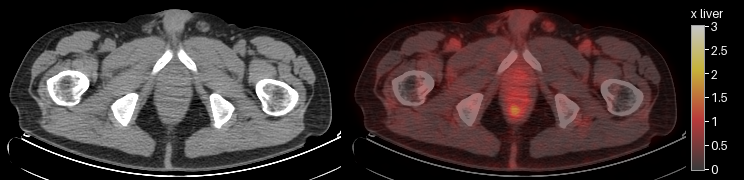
FDG PET/CT, transverse slice; left: CT; right: fused PET/CT.
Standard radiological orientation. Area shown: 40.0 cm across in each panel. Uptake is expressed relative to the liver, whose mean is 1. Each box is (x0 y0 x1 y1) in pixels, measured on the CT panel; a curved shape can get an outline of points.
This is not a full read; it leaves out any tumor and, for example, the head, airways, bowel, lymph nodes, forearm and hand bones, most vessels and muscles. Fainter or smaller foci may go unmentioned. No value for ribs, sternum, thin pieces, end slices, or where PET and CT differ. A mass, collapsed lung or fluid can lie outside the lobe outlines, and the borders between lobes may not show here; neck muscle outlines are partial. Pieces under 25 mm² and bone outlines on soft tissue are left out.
Pelvic level.
[{"structure": "left gluteus maximus", "location": "(187 120 300 157)", "uptake": "mean uptake 0.2 times the liver's"}, {"structure": "right gluteus maximus", "location": "(43 109 153 154)", "uptake": "mean uptake 0.3 times the liver's"}, {"structure": "left iliopsoas", "location": "(252 59 272 77)", "uptake": "mean uptake 0.2 times the liver's"}, {"structure": "right iliopsoas", "location": "(75 55 95 72)", "uptake": "mean uptake 0.4 times the liver's"}, {"structure": "left ischium", "location": "(210 93 233 127)", "uptake": "mean uptake 0.3 times the liver's"}, {"structure": "left pubic bone", "location": "(178 49 196 72)"}, {"structure": "right ischium", "location": "(111 93 137 125)", "uptake": "mean uptake 0.4 times the liver's"}, {"structure": "right pubic bone", "location": "(152 50 171 73)"}, {"structure": "left femur", "location": "(256 78 298 115)", "uptake": "mean uptake 0.2 times the liver's"}, {"structure": "right femur", "location": "(47 70 88 106)", "uptake": "mean uptake 0.2 times the liver's"}]